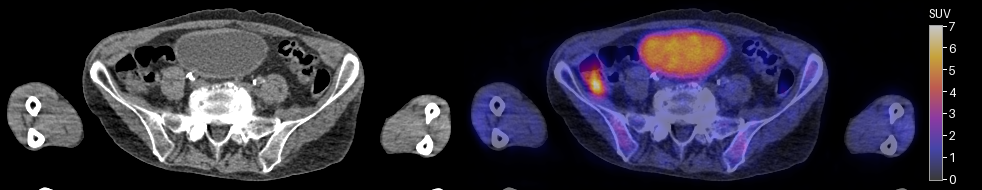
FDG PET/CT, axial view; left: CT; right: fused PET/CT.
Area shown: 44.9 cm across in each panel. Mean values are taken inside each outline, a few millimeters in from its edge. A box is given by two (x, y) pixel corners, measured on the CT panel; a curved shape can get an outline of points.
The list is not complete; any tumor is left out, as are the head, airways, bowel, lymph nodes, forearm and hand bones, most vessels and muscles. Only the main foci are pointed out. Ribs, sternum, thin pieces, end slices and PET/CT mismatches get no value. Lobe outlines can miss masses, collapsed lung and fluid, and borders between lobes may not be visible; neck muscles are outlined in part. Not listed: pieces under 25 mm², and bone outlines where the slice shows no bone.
The slice passes through the pelvis.
[{"structure": "urinary bladder", "location": "(174, 28)-(264, 73)", "uptake": "peak SUV 5.8 in this picture"}, {"structure": "left iliac artery", "location": "(253, 76)-(266, 84)"}, {"structure": "right iliac artery", "location": "(187, 71)-(197, 79)"}, {"structure": "left iliac vein", "location": "(236, 82)-(255, 93)"}, {"structure": "right iliac vein", "location": "(190, 76)-(201, 87)"}, {"structure": "left deep back muscles", "location": "(222, 148)-(255, 171)", "uptake": "SUVmean about 0.7"}, {"structure": "right deep back muscles", "location": "(173, 142)-(212, 167)", "uptake": "SUVmean about 0.8"}, {"structure": "left gluteus medius", "location": "outline (356, 83) (355, 98) (323, 135) (295, 153) (285, 151) (291, 137) (305, 123) (315, 119)", "uptake": "SUVmean about 0.9"}, {"structure": "right gluteus medius", "location": "outline (104, 92) (140, 120) (149, 141) (144, 142) (136, 135) (105, 99)", "uptake": "SUVmean about 0.9"}, {"structure": "left psoas", "location": "(259, 75)-(287, 102)", "uptake": "SUVmean about 1.0"}, {"structure": "left iliacus", "location": "outline (335, 75) (331, 93) (317, 108) (294, 118) (282, 116) (281, 112) (290, 106) (303, 106) (315, 102)"}, {"structure": "right psoas", "location": "(161, 68)-(183, 98)", "uptake": "SUVmean about 1.0"}, {"structure": "right iliacus", "location": "(121, 92)-(157, 110)"}, {"structure": "left ilium", "location": "outline (347, 52) (357, 57) (354, 81) (337, 98) (291, 131) (281, 148) (280, 161) (269, 171) (262, 170) (259, 152) (279, 123) (303, 119) (327, 101) (338, 81)", "uptake": "SUVmean about 1.7"}, {"structure": "right ilium", "location": "outline (94, 60) (103, 63) (113, 87) (122, 97) (160, 115) (161, 127) (174, 145) (164, 161) (154, 155) (150, 134) (138, 115) (91, 78)", "uptake": "SUVmean about 1.7"}, {"structure": "sacrum", "location": "(161, 108)-(278, 151)", "uptake": "SUVmean about 1.1"}, {"structure": "vertebra", "location": "(190, 82)-(252, 108) and (193, 134)-(203, 139) and (233, 136)-(240, 142)", "uptake": "SUVmean about 1.1"}]
There is increased uptake outside the named organs at (122, 69)-(138, 94) (peak SUV 6.8 in this picture).